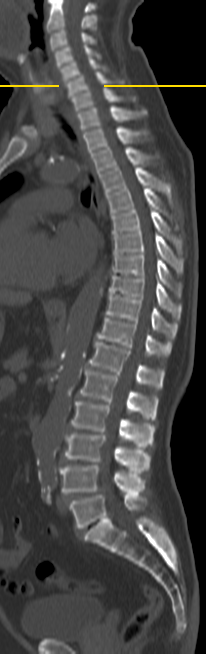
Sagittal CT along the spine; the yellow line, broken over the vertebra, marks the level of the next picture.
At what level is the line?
The slice is at C6.
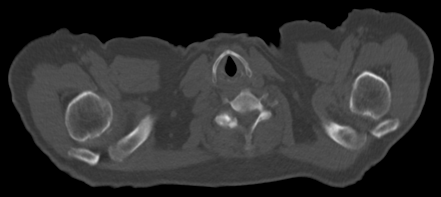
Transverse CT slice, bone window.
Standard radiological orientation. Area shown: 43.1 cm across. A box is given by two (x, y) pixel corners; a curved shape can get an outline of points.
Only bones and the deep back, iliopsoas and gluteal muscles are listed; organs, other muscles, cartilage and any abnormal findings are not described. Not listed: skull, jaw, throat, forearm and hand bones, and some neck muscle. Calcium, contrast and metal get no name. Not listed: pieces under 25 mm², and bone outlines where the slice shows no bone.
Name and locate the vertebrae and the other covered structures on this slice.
C6 vertebra: outline (247, 89) (256, 98) (267, 93) (260, 103) (264, 110) (270, 112) (269, 117) (253, 127) (249, 142) (245, 135) (250, 132) (261, 110) (236, 111) (229, 102) (224, 103) (224, 98) (232, 101) and (268, 101)-(276, 106) and (221, 124)-(236, 126). Part of C7 at (214, 113)-(236, 123). Left clavicle at (321, 118)-(364, 148). Right clavicle: (110, 116)-(154, 159). Left humerus at (348, 70)-(391, 120). Right humerus: (65, 90)-(112, 142). The left scapula is at (370, 118)-(398, 137). Right scapula at (69, 146)-(98, 165). The left deep back muscles (part) are at (254, 123)-(278, 149). The right deep back muscles (part) are at (207, 129)-(238, 152).